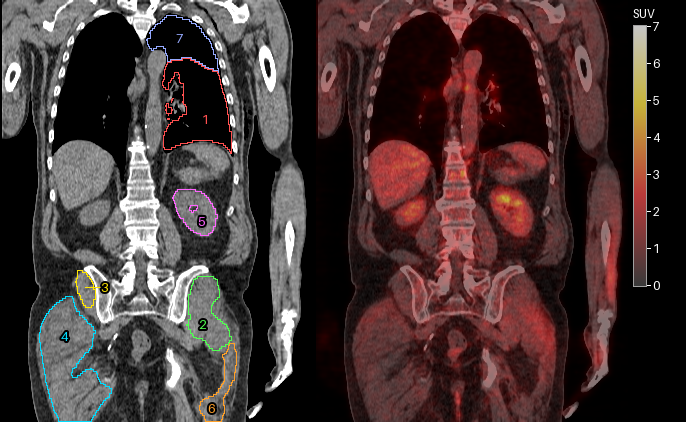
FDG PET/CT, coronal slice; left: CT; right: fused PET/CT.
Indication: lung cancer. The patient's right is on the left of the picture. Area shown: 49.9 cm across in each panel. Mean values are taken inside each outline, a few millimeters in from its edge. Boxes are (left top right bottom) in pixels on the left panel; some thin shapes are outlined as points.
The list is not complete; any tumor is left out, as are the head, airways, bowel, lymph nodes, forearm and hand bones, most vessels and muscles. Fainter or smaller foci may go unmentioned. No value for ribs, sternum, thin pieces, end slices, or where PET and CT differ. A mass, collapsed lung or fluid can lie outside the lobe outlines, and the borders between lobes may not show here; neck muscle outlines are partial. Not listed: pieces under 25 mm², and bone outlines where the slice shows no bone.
The plane lies in the back part of the trunk.
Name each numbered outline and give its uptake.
1: lower lobe of the left lung, mean SUV 0.3
2: left gluteus medius, mean SUV 1.3
3: right gluteus medius, mean SUV 0.8
4: right gluteus maximus, mean SUV 0.8
5: left kidney, mean SUV 2.5
6: left gluteus maximus, mean SUV 0.8
7: upper lobe of the left lung, mean SUV 0.4
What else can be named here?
Right kidney: (79 199 109 224); mean SUV 2.5
Liver: (53 141 114 207); mean SUV 2.1
Lower lobe of the right lung: (52 68 132 175); mean SUV 0.4
Upper lobe of the right lung: (68 13 140 72); mean SUV 0.4
Spleen: (174 143 229 185); mean SUV 1.6
Aorta: (144 51 165 153); mean SUV 1.6
Left psoas muscle: (157 204 179 260); mean SUV 1.1
Right psoas muscle: (100 204 121 248); mean SUV 0.9
Left iliac bone: outline 195,264 205,266 206,271 190,279 184,296 184,318 180,322 173,322 169,320 169,315 171,314 171,294 174,290 176,279 182,272; mean SUV 1.0
Left pelvic bone: (166 349 179 385)
Right iliac bone: (84 264 111 322); mean SUV 1.2
Sacrum: (110 278 172 318); mean SUV 1.1
Left humerus: (259 45 274 91); mean SUV 0.5
Right humerus: (5 62 19 91); mean SUV 0.8
Left scapula: (205 0 248 23); mean SUV 0.8
Right scapula: outline 67,0 76,0 76,1 71,1 70,2 70,3 67,3 64,8 62,8 61,9 61,10 59,10 58,11 58,12 57,13 57,14 54,19 54,22 53,23 53,27 52,28 52,29 51,29 50,30 50,31 49,31 49,30 48,29 45,29 45,28 44,27 43,27 43,23 44,22 44,21 47,21 47,22 48,23 51,23 52,22 52,21 53,21 54,20 54,17 55,16 55,13 56,12 56,11 57,11 58,10 58,9 60,7 60,6 62,6 63,5 63,4 65,4 66,3 and (90 0 95 3)
Vertebrae (parts of 12 levels): (130 0 135 1) and (150 0 158 1) and (117 0 135 10) and outline 150,2 165,3 154,9 152,18 147,18 146,16 135,16 136,13 145,13 151,5 and (133 19 150 33) and (136 34 145 40) and (131 137 142 143) and (129 146 147 164) and (127 165 152 183) and (120 186 155 203) and (120 204 156 224) and (127 225 157 245) and (144 246 157 258) and (118 248 133 258) and (119 261 134 280) and (147 263 171 277); mean SUV 1.7
Right ribs: (94 9 109 16) and (127 15 131 23) and (77 23 83 29) and (68 36 73 46) and (63 53 67 61) and (59 68 64 78) and (54 86 59 97) and (51 103 56 117) and (49 129 52 142) and (48 158 50 168) and (51 189 53 200)
Left ribs: (162 4 179 10) and (191 15 201 22) and (206 28 213 35) and (214 41 220 52) and (218 60 224 68) and (222 75 228 85) and (227 94 231 104) and (230 116 234 127) and (232 141 236 151) and (233 174 237 183) and (227 206 231 215)
Increased uptake in or close to the left kidney lies at (184 195 193 202); SUV up to 5.3 here.